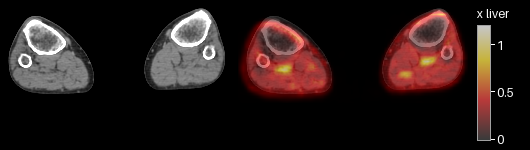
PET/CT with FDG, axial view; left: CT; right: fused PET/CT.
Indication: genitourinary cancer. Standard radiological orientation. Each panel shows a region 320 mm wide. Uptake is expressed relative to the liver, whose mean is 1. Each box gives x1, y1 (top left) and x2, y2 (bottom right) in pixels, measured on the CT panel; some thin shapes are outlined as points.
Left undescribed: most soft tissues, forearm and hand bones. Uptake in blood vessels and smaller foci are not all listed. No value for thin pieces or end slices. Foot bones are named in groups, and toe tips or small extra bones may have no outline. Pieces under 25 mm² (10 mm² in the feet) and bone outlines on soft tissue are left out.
The slice passes through the lower legs.
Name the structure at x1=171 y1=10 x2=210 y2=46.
Left tibia, mean uptake 0.1 times the liver's.
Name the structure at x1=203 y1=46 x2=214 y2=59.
Left fibula, mean uptake 0.2 times the liver's.
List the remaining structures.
Right tibia: x1=23 y1=19 x2=65 y2=54; mean uptake 0.2 times the liver's
Right fibula: x1=18 y1=54 x2=31 y2=67; mean uptake 0.4 times the liver's